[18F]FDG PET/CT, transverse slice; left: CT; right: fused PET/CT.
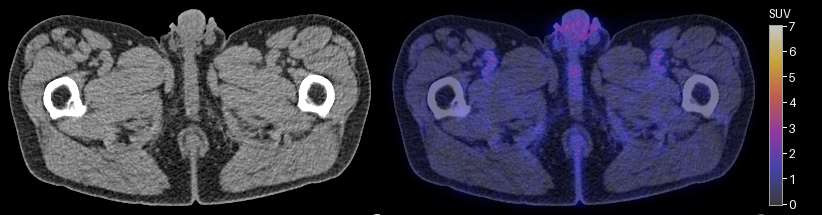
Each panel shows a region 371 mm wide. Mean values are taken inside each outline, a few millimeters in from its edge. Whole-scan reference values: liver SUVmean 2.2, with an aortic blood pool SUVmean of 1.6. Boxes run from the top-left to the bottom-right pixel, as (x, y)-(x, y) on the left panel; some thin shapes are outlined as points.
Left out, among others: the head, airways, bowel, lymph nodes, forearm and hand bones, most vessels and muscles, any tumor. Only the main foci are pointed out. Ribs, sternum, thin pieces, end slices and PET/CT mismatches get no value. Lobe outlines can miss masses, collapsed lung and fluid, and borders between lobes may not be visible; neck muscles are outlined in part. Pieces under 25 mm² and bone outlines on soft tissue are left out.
Level of the upper thighs, below the pelvic bones.
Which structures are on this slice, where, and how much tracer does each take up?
Anatomy and uptake:
Left gluteus maximus: (224, 126)-(337, 190); SUVmean about 0.6
Right gluteus maximus: (42, 131)-(164, 192); SUVmean about 0.5
Left femur: (298, 75)-(334, 115); SUVmean about 0.6
Right femur: (43, 77)-(85, 118); SUVmean about 0.6